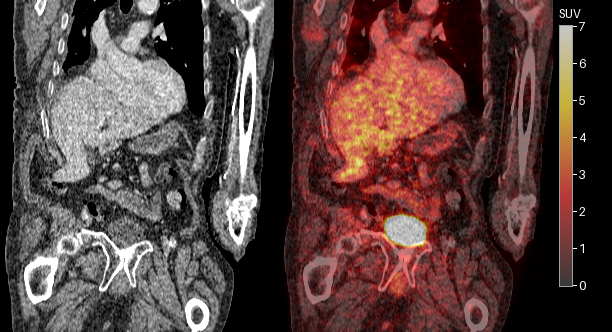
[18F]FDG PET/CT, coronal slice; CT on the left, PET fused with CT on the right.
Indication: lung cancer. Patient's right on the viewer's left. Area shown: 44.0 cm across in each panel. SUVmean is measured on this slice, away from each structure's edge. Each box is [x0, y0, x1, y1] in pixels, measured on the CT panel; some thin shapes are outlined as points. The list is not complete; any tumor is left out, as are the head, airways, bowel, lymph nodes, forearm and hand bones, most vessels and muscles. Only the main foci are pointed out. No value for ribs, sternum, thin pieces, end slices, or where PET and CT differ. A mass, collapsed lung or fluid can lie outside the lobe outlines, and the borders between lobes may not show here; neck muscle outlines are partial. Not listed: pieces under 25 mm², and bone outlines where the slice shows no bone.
The plane lies in the front part of the trunk.
On this slice:
Urinary bladder: [109, 216, 142, 243]; peak over SUV 7, where the scale ends
Gallbladder: [84, 150, 94, 164]
Liver: [51, 77, 157, 181]; SUVmean about 3.3 away from the focus
Right middle lobe: [66, 58, 85, 65]
Left upper lobe: [154, 0, 204, 113]; SUVmean about 0.5
Right upper lobe: [67, 0, 115, 57]; SUVmean about 0.9
Stomach: [130, 124, 176, 153] and [101, 144, 115, 153]; SUVmean about 1.7
Myocardium: outline 147,58 162,58 181,75 185,84 186,100 179,112 167,113 158,110 144,97 138,86 132,82 144,74 141,64; SUVmean about 2.0
Right atrium: [89, 56, 121, 93]; SUVmean about 2.8
Left ventricle: [148, 66, 180, 108] and [133, 66, 143, 80]; SUVmean about 2.1
Right ventricle: [114, 81, 167, 117]; SUVmean about 3.0
Aorta: [106, 41, 135, 74] and [137, 0, 157, 12]; SUVmean about 2.6
Left iliac or femoral artery: [170, 236, 176, 248]
Right iliac or femoral artery: [81, 210, 86, 218]
Left iliac or femoral vein: [163, 238, 169, 254]
Right iliac or femoral vein: [84, 216, 91, 226]
Portal and splenic vein: [98, 120, 105, 125]
Pulmonary artery: [118, 23, 146, 52]; SUVmean about 2.2
Left iliopsoas: [175, 248, 190, 288]; SUVmean about 0.7
Right iliopsoas: [50, 208, 80, 230]; SUVmean about 1.8
Left hip bone: [123, 240, 152, 286]; SUVmean about 2.1
Right hip bone: outline 82,229 87,229 93,233 104,233 118,248 125,249 122,265 110,279 105,290 99,290 99,285 104,275 107,257 100,245 83,245 77,241 77,234; SUVmean about 1.8
Left femur: [185, 302, 208, 331]; SUVmean about 0.7
Right femur: [24, 251, 58, 303]; SUVmean about 0.8
Left humerus: [239, 38, 255, 183] and [235, 0, 263, 27] and [225, 193, 255, 211]; SUVmean about 0.7
Left scapula: [230, 0, 234, 3]
Right scapula: [35, 0, 45, 14]; SUVmean about 1.4
Right ribs: [62, 15, 67, 29] and [58, 39, 63, 53] and [53, 62, 58, 76] and [48, 83, 52, 95] and [41, 111, 47, 136]
Left ribs: [201, 0, 207, 8] and [203, 28, 207, 42] and [203, 54, 206, 68] and [203, 81, 207, 93] and [203, 101, 212, 115]
There is a focus of increased uptake in the liver (peak SUV 5.7 in this picture), at [69, 169, 72, 172].